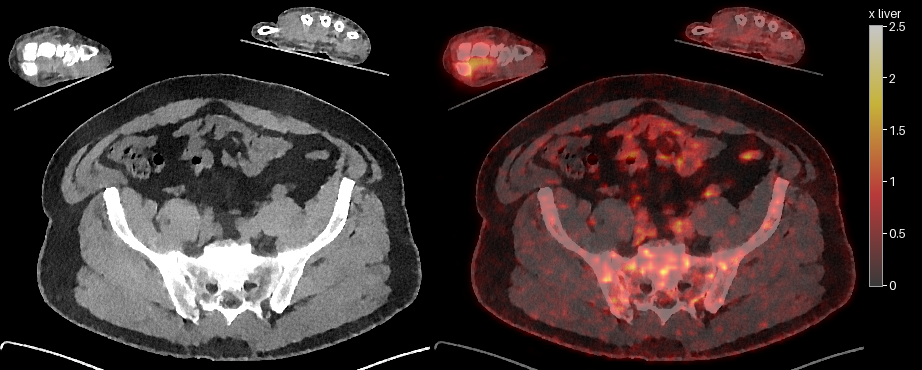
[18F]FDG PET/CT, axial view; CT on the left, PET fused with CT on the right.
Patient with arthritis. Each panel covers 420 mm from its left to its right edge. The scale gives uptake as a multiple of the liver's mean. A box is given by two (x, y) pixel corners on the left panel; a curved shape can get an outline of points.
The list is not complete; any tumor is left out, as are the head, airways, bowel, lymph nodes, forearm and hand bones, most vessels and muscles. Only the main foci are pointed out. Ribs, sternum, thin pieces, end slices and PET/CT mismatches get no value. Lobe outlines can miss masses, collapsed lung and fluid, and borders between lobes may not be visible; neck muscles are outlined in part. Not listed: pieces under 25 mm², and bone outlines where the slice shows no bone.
Pelvis.
Anatomy and uptake:
Left iliac artery: (272, 184)-(286, 199)
Right iliac artery: (203, 209)-(212, 222)
Left iliac vein: (238, 218)-(260, 237); mean uptake 0.9 times the liver's
Right iliac vein: (199, 223)-(212, 240)
Left deep back muscles: (236, 313)-(262, 339); mean uptake 0.3 times the liver's
Right deep back muscles: (198, 312)-(225, 336); mean uptake 0.2 times the liver's
Left gluteus maximus: (275, 269)-(385, 342); mean uptake 0.2 times the liver's
Right gluteus maximus: (76, 269)-(185, 340); mean uptake 0.2 times the liver's
Left gluteus medius: outline (363, 196) (374, 198) (382, 212) (385, 235) (382, 254) (342, 279) (301, 296) (298, 294) (301, 281) (355, 232) (360, 222); mean uptake 0.2 times the liver's
Right gluteus medius: (79, 218)-(165, 299); mean uptake 0.2 times the liver's
Left gluteus minimus: outline (355, 201) (357, 220) (348, 239) (331, 251) (320, 254) (321, 249) (340, 234) (350, 207)
Right gluteus minimus: outline (99, 204) (105, 210) (109, 225) (115, 234) (134, 252) (119, 248) (109, 239) (99, 215)
Left iliopsoas: (258, 173)-(340, 248); mean uptake 0.2 times the liver's
Right iliopsoas: (121, 189)-(198, 251); mean uptake 0.2 times the liver's
Left ilium: outline (342, 179) (353, 182) (344, 225) (329, 244) (323, 245) (306, 261) (287, 307) (279, 313) (271, 301) (285, 271) (283, 254) (304, 248) (325, 228) (336, 207); mean uptake 0.6 times the liver's
Right ilium: outline (110, 186) (118, 189) (130, 230) (154, 251) (178, 254) (176, 268) (192, 298) (195, 319) (177, 313) (164, 278) (153, 261) (131, 248) (116, 233) (104, 196) (105, 189); mean uptake 0.7 times the liver's
Sacrum: (177, 243)-(282, 325); mean uptake 0.7 times the liver's